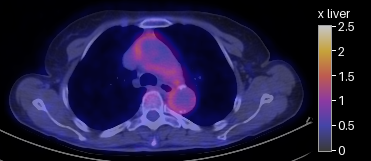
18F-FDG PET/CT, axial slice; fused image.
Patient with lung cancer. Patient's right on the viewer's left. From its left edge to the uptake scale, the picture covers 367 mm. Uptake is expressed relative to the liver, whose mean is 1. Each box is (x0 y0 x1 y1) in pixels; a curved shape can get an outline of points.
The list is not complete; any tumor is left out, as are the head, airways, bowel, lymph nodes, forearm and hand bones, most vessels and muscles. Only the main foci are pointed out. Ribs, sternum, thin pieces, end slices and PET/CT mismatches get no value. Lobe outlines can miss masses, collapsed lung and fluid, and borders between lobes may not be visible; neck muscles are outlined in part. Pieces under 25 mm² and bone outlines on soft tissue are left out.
The slice passes through the chest.
Outlined structures:
Left lower lobe: (185 105 232 125); mean uptake 0.3 times the liver's
Left upper lobe: (155 26 236 105); mean uptake 0.2 times the liver's
Right upper lobe: (69 27 143 128); mean uptake 0.2 times the liver's
Aorta: (138 38 195 112); mean uptake 0.7 times the liver's
Left deep back muscles: (158 126 183 141); mean uptake 0.3 times the liver's
Right deep back muscles: (126 127 150 141); mean uptake 0.4 times the liver's
Left scapula: outline 265,93 272,96 270,101 263,103 247,122 232,127 227,132 225,138 219,137 237,122 249,118 257,110 261,97
Right scapula: outline 36,99 40,99 43,102 48,113 57,122 74,129 85,139 82,140 73,130 57,124 44,110 38,109 33,104 33,101
Sternum: (139 18 170 28)
Vertebra: (127 91 179 130); mean uptake 0.8 times the liver's
Right ribs: (82 37 96 57) and (63 88 67 106) and (75 119 88 131) and (101 121 129 136)
Left ribs: (217 40 232 67) and (234 97 240 111) and (165 107 198 129) and (214 121 225 130)